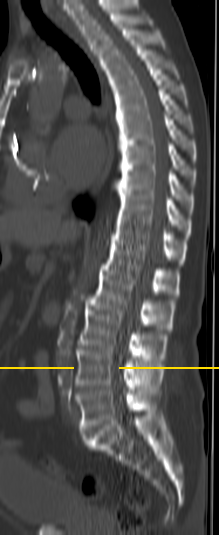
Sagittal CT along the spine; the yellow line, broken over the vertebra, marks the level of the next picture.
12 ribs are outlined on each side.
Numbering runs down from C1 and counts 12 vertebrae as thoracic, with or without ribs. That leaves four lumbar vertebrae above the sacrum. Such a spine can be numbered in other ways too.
Level: L3.
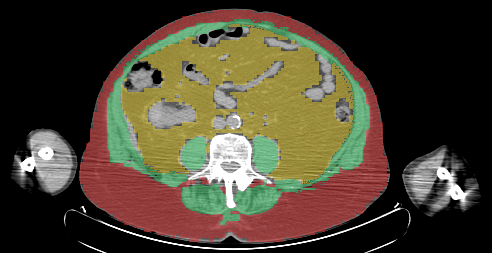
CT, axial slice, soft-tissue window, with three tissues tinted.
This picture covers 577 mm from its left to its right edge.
Cross-sectional areas at the third lumbar vertebra:
Green: skeletal muscle, 137 cm²
Yellow: visceral fat, 260 cm²
Red: subcutaneous fat, 246 cm²